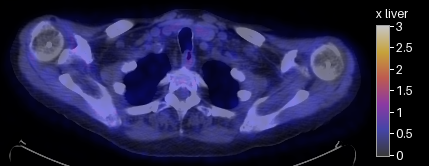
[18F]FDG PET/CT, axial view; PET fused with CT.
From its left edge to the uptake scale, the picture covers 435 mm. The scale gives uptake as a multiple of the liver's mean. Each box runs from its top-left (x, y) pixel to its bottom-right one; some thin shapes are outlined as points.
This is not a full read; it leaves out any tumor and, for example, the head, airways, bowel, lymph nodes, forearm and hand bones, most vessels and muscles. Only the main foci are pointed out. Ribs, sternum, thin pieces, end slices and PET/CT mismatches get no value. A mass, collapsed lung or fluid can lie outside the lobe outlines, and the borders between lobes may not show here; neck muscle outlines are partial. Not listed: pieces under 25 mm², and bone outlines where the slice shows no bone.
Level of the thoracic inlet.
| Structure | Location | Uptake |
|---|---|---|
| left upper lobe | (205, 61) to (236, 106) | - |
| right upper lobe | (126, 55) to (168, 104) | mean uptake 0.3 times the liver's |
| left thyroid lobe | (188, 20) to (213, 40) | mean uptake 0.7 times the liver's |
| right thyroid lobe | (172, 19) to (188, 32) | - |
| left deep back muscles | (186, 110) to (209, 130) | mean uptake 0.4 times the liver's |
| right deep back muscles | (150, 109) to (175, 130) | mean uptake 0.4 times the liver's |
| left clavicle | (238, 28) to (264, 45) | - |
| right clavicle | (106, 21) to (130, 37) | - |
| left humerus | (311, 44) to (342, 81) | mean uptake 0.1 times the liver's |
| right humerus | (30, 22) to (62, 61) | mean uptake 0.2 times the liver's |
| left scapula | outline (291, 51) (310, 62) (310, 69) (320, 82) (319, 86) (303, 101) (287, 108) (275, 124) (261, 129) (242, 129) (247, 112) (256, 102) (260, 101) (255, 107) (256, 113) (264, 116) (281, 106) (303, 85) (304, 77) (298, 69) (282, 70) (282, 62) | mean uptake 0.4 times the liver's |
| right scapula | outline (76, 36) (86, 42) (90, 60) (85, 62) (73, 58) (67, 62) (66, 68) (89, 93) (97, 93) (100, 87) (108, 91) (116, 108) (116, 123) (109, 123) (88, 111) (82, 98) (50, 71) (50, 64) (65, 47) (73, 49) (77, 46) | mean uptake 0.5 times the liver's |
| vertebrae (parts of three levels) | (171, 68) to (196, 78) and (169, 77) to (199, 117) and (154, 94) to (176, 112) and (198, 106) to (209, 115) | - |
| right ribs | (121, 61) to (136, 72) and (163, 76) to (168, 82) and (112, 82) to (125, 93) and (124, 100) to (159, 114) | - |
| left ribs | (230, 68) to (244, 80) and (197, 78) to (203, 84) and (237, 91) to (251, 100) and (208, 106) to (235, 117) | - |